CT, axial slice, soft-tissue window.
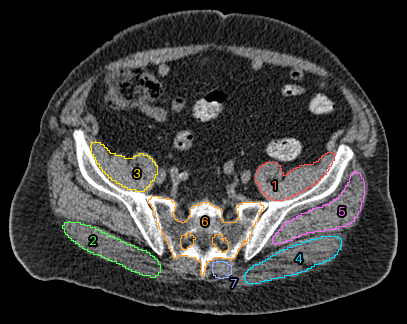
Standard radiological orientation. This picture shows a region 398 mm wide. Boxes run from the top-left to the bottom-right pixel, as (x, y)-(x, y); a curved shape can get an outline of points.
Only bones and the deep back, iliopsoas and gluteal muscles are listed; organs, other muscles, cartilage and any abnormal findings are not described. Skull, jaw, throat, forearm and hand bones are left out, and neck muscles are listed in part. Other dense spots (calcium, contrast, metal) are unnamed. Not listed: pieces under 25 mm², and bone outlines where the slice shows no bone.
The slice passes through the pelvis.
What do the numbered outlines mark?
1: left iliopsoas
2: right gluteus maximus
3: right iliopsoas
4: left gluteus maximus
5: left gluteus medius
6: sacrum
7: left deep back muscles
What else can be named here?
Left ilium: outline (339, 145) (349, 147) (352, 157) (337, 186) (324, 197) (292, 207) (263, 246) (252, 257) (245, 258) (247, 242) (264, 214) (264, 205) (292, 198) (317, 184) (332, 166)
Right ilium: outline (76, 130) (83, 132) (95, 163) (111, 181) (146, 196) (155, 226) (160, 230) (160, 251) (156, 252) (148, 244) (123, 201) (102, 191) (85, 177) (79, 167) (73, 135)
Right deep back muscles: (170, 256)-(197, 277)
Right gluteus medius: outline (55, 161) (63, 165) (70, 181) (82, 193) (126, 213) (134, 222) (134, 231) (119, 231) (100, 221) (59, 214) (51, 204) (48, 191) (48, 167)
Left gluteus minimus: (296, 198)-(324, 211)
Right gluteus minimus: outline (68, 142) (74, 147) (78, 167) (84, 177) (117, 203) (90, 194) (76, 183) (65, 158) (65, 145)